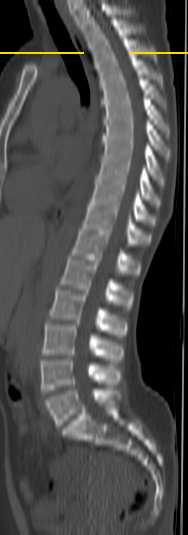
Sagittal CT along the spine; the yellow line, broken over the vertebra, marks the level of the next picture.
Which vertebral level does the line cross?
The slice is at T3.
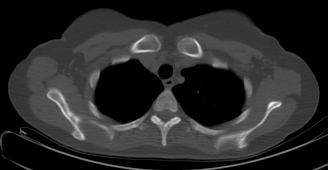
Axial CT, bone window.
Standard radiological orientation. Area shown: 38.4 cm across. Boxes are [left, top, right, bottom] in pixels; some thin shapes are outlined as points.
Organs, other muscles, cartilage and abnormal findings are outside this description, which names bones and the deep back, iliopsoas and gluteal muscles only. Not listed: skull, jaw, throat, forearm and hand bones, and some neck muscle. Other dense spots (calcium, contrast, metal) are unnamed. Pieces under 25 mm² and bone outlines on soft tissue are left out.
| Structure | Location |
|---|---|
| T3 vertebra | [154, 90, 176, 111] and outline 152,119 164,123 178,119 180,120 168,129 165,135 164,145 162,144 161,130 |
| part of T4 | [151, 116, 160, 121] and [140, 124, 146, 129] and [171, 117, 178, 120] |
| left 1st rib | [213, 60, 226, 68] |
| left 2nd rib | [244, 79, 251, 97] |
| left 3rd rib | [235, 110, 249, 123] |
| left 4th rib | [192, 122, 218, 134] |
| right 1st rib | [112, 56, 127, 63] |
| right 2nd rib | [90, 70, 98, 87] |
| right 3rd rib | [89, 102, 100, 117] |
| right 4th rib | [113, 118, 143, 130] |
| left clavicle | [180, 38, 203, 57] |
| right clavicle | [128, 36, 158, 53] |
| left scapula | outline 276,100 280,101 280,105 249,133 245,146 239,147 232,139 229,142 220,141 225,133 228,135 254,126 263,117 268,103 |
| right scapula | outline 50,87 59,89 76,113 84,116 87,114 90,119 105,125 110,134 100,126 86,121 83,125 80,124 84,138 75,137 72,126 57,104 47,97 |
| left deep back muscles | [168, 126, 192, 143] |
| right deep back muscles | [137, 125, 160, 142] |